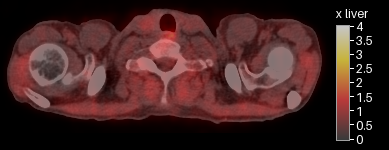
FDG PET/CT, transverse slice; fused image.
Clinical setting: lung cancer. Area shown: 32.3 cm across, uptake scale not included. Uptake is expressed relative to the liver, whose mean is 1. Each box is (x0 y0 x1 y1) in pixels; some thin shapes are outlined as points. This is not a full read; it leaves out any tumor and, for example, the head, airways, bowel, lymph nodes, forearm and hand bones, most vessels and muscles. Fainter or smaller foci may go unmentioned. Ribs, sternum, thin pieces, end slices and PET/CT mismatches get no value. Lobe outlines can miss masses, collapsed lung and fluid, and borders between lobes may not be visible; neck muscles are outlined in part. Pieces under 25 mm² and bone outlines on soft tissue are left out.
Level of the thoracic inlet.
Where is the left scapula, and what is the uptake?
At (240 67 292 90) and (287 91 300 108); mean uptake 0.4 times the liver's.
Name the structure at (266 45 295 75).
Left humerus, mean uptake 0.3 times the liver's.
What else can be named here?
Right scapula: (58 60 93 85) and (25 89 48 107); mean uptake 0.5 times the liver's
Right humerus: (29 43 68 86); mean uptake 0.2 times the liver's
Left thyroid lobe: (175 17 180 30)
Right deep back muscles: (130 75 158 100); mean uptake 0.9 times the liver's
Left clavicle: (226 64 242 92); mean uptake 0.2 times the liver's
Right thyroid lobe: (151 17 160 33)
Vertebrae (parts of two levels): (149 40 180 57) and outline 178,55 184,60 201,60 204,68 200,71 184,69 169,79 166,86 161,75 149,66 137,71 127,68 127,61 146,58 155,64 156,69 166,73 178,62; mean uptake 1.0 times the liver's
Left deep back muscles: (172 78 197 103); mean uptake 1.0 times the liver's
Right clavicle: (85 66 105 94); mean uptake 0.3 times the liver's